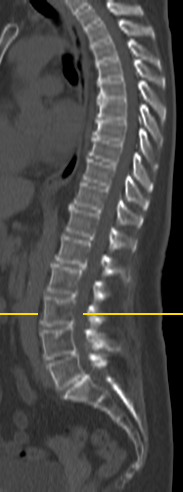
The yellow line on this side view shows where the following axial slice lies.
The line crosses the L3 vertebral body.
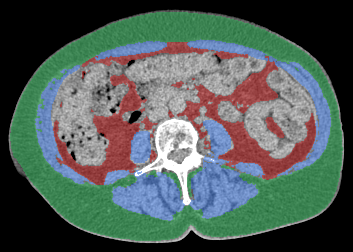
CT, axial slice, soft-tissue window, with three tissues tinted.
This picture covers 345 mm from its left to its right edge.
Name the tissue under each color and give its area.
Blue: skeletal muscle, 107 cm²
Red: visceral fat, 86 cm²
Green: subcutaneous fat, 209 cm²